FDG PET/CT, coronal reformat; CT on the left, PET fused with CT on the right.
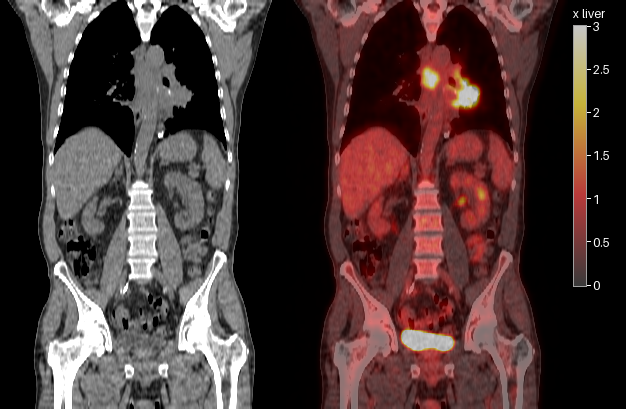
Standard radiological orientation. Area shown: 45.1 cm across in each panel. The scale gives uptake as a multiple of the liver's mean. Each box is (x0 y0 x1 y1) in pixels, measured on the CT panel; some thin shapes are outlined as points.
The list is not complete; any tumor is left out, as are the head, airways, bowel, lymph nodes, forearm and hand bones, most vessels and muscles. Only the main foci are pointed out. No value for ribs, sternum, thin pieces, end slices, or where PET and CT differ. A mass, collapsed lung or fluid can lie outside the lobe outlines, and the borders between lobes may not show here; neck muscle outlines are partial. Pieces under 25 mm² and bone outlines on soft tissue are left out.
The plane lies in the middle of the trunk.
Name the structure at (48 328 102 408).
Right femur, about 0.4 x liver.
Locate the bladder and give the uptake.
At (117 334 165 349); peak above the display maximum of 3 x liver.
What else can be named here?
Right adrenal: (113 165 122 180)
Right iliac vein: (116 269 126 296)
Pulmonary artery: (163 66 170 74)
Left clavicle: (193 0 217 5)
Left adrenal: (160 159 166 164)
Spleen: (201 134 225 189); about 0.8 x liver
Left scapula: (198 0 235 30); about 0.6 x liver
Vertebrae (parts of 8 levels): (134 0 145 2) and (149 0 159 2) and (135 3 159 21) and (138 25 152 40) and (133 181 146 186) and (129 190 153 208) and (127 212 156 230) and (129 234 156 255) and (128 259 154 277); about 1.0 x liver
Right iliac bone and acetabulum: outline 56,262 64,262 72,283 83,293 84,297 91,300 102,312 110,337 110,352 107,349 104,349 103,352 105,340 98,336 97,333 94,333 93,330 78,330 78,306 70,287 58,274 55,274; about 0.7 x liver
Right gluteus minimus: (59 284 77 339); about 0.4 x liver
Left iliac vein: outline 153,265 153,268 158,269 169,284 173,293 173,299 170,299 168,296 166,287 163,286 159,280 156,280 152,274 151,269 153,268
Right ribs: (128 3 133 8) and (89 12 97 21) and (75 34 80 43) and (68 53 72 61) and (64 69 67 77) and (61 87 65 96) and (58 103 62 115) and (53 128 58 136) and (49 153 52 164) and (51 184 53 196)
Left ischiopubic ramus: (158 362 167 377)
Left iliopsoas muscle: outline 160,209 174,237 178,255 181,259 181,283 179,286 186,287 195,278 202,278 210,262 211,265 208,277 197,292 193,293 188,302 182,302 178,287 171,286 168,283 161,268 158,243 159,228 157,227 157,215; about 0.3 x liver
Aorta: (134 97 157 168) and (147 47 163 71); about 0.8 x liver
Pancreas: (190 172 198 177)
Left iliac bone and acetabulum: outline 217,250 220,253 224,253 225,261 222,262 221,268 214,275 208,290 206,311 210,324 209,327 197,327 196,330 186,334 185,339 189,340 190,346 194,350 194,352 188,352 187,349 179,349 178,346 182,318 185,314 186,306 194,296 194,293 203,286 209,277; about 0.6 x liver
Right gluteus medius: (42 281 63 342); about 0.3 x liver
Upper lobe of the right lung: (67 0 139 83); about 0.2 x liver
Right kidney: (81 197 104 236); about 1.0 x liver
Upper lobe of the left lung: (151 6 217 90); about 0.2 x liver
Lower lobe of the right lung: (54 66 133 155); about 0.3 x liver
Left humerus: (223 0 246 21); about 0.2 x liver
Right humerus: (42 0 69 21); about 0.3 x liver
Left gluteus minimus: (207 281 222 333)
Left ribs: (161 6 165 11) and (193 16 199 24) and (206 37 210 46) and (212 56 217 65) and (215 72 219 80) and (218 91 222 99) and (220 109 225 118) and (225 128 228 139) and (228 153 231 161) and (226 181 229 189)
Right scapula: outline 79,0 81,3 88,3 91,6 91,11 88,12 88,15 82,15 81,11 75,11 69,24 65,24 64,27 58,27 56,22 64,22 69,15 70,6 75,6; about 0.7 x liver
Right ischiopubic ramus: (125 365 133 377)
Middle lobe of the right lung: (67 84 74 86) and (79 81 86 83)
Right iliopsoas muscle: outline 122,219 125,237 124,261 117,286 107,297 102,308 100,308 99,305 84,296 84,293 78,289 77,284 83,287 84,290 100,289 105,256 116,228 119,227 119,222; about 0.4 x liver
Lower lobe of the left lung: outline 199,87 200,91 217,91 225,149 223,140 216,133 206,130 205,127 182,127 181,130 176,130 175,133 166,133 164,136 165,131 168,130 164,122 172,119 173,116 190,116 191,112 196,111 199,102; about 0.2 x liver
Right clavicle: (81 0 94 5)
Left kidney: (163 172 203 230); about 1.1 x liver
Stomach with its contents: (158 131 196 161); about 0.8 x liver
Left femur: (187 325 246 408); about 0.3 x liver
Liver: (54 128 120 221); here 1.0 times the whole liver's mean
Left gluteus medius: (218 265 241 330); about 0.3 x liver
An area of increased uptake lies in the chest, left of the midline, covering (160 72 194 108); peak above the display maximum of 3 x liver. Focal uptake in the chest, near the midline, at (136 66 153 90): peak above the display maximum of 3 x liver.